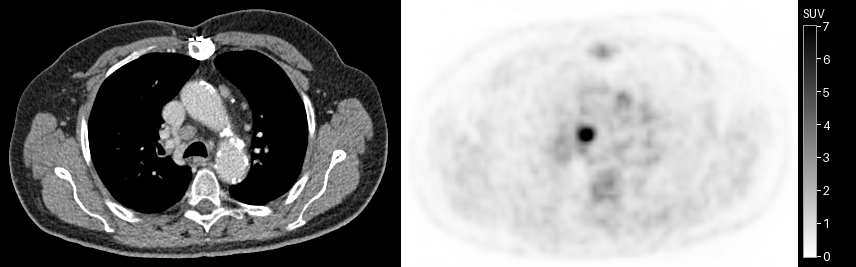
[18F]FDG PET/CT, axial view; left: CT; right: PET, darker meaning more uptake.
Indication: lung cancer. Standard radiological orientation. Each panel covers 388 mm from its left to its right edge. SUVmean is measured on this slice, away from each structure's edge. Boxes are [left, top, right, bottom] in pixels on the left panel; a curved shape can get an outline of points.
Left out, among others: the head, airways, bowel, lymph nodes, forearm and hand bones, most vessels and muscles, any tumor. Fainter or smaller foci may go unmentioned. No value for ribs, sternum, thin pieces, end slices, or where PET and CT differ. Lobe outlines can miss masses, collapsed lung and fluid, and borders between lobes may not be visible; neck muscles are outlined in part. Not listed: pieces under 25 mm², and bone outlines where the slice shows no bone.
The slice passes through the chest.
Anatomy and uptake:
Left lower lobe: [230, 181, 288, 205]; SUVmean 1.0
Right lower lobe: outline 184,190 182,196 176,202 173,202 160,211 144,213 143,211 137,211 121,203 136,203 137,201 146,201 148,203 149,201 171,200 182,194
Left upper lobe: [215, 50, 306, 186]; SUVmean 0.7
Right upper lobe: [89, 53, 197, 202]; SUVmean 0.7
Aorta: [181, 81, 226, 129] and [215, 141, 248, 182]; SUVmean 1.4
Left deep back muscles: [212, 218, 243, 237]; SUVmean 1.1
Right deep back muscles: [164, 220, 202, 239]; SUVmean 0.8
Left scapula: outline 336,150 342,150 345,153 344,158 333,165 327,175 325,189 303,211 303,223 290,228 289,225 298,219 304,207 322,189 325,174
Right scapula: outline 58,167 69,173 75,187 76,196 82,205 90,213 100,216 111,230 106,230 104,223 98,217 88,213 78,204 69,181 56,174 55,169
Sternum: [188, 38, 213, 59]
Vertebra: outline 200,170 209,170 216,177 219,205 239,210 242,217 223,214 206,229 202,223 184,216 189,210 209,215 218,208 208,197 201,197 194,205 190,203 193,180; SUVmean 2.5
Right ribs: [106, 52, 137, 77] and [81, 121, 89, 163] and [107, 203, 139, 222]
Left ribs: [303, 95, 314, 134] and [286, 177, 306, 203] and [241, 205, 269, 214]
Focal uptake in the chest, right of the midline, at [174, 124, 195, 145]: peak above SUV 7, the top of the scale.